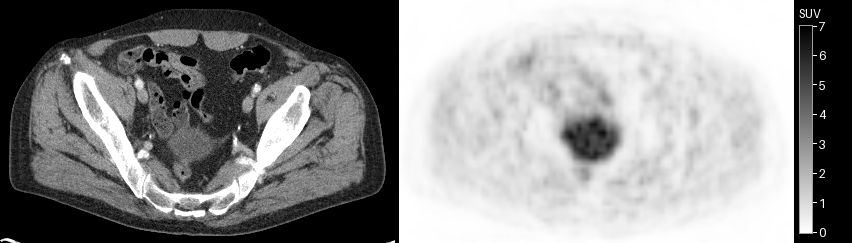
PET/CT with FDG, axial view; left: CT; right: PET, darker meaning more uptake.
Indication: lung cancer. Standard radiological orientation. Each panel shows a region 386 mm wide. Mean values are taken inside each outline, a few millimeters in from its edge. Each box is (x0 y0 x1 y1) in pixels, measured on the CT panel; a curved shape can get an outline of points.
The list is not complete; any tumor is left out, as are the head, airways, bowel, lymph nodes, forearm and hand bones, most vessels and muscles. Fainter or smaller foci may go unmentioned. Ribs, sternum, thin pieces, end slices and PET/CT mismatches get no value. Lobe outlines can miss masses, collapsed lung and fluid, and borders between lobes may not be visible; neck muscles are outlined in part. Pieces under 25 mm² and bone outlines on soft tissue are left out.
Pelvis.
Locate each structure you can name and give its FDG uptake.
| Structure | Location | Uptake |
|---|---|---|
| urinary bladder | (169 132 206 154) | peak SUV 6.3 in this picture |
| left iliac artery | (253 83 260 92) | - |
| right iliac artery | (135 78 142 88) | - |
| left iliac vein | (243 93 254 111) | - |
| right iliac vein | (137 89 148 102) | - |
| left gluteus maximus | outline 349,166 357,166 360,172 356,182 345,188 306,197 245,219 233,219 233,213 290,175 304,170 | SUVmean about 0.9 |
| right gluteus maximus | outline 36,150 65,156 96,177 122,187 148,209 148,214 135,214 103,200 43,182 32,168 32,156 | SUVmean about 0.8 |
| left gluteus medius | outline 343,93 353,96 359,110 360,126 354,159 336,168 309,165 280,171 278,169 301,150 322,143 334,132 337,98 | SUVmean about 1.1 |
| right gluteus medius | outline 44,80 51,80 55,111 63,125 96,156 108,161 109,168 82,155 47,148 38,142 33,129 33,104 36,89 | SUVmean about 1.2 |
| left gluteus minimus | outline 323,87 334,92 329,122 302,148 287,151 317,112 315,100 | SUVmean about 1.0 |
| right gluteus minimus | outline 58,72 65,73 68,78 72,100 99,136 102,148 90,143 61,111 55,83 | SUVmean about 1.1 |
| left iliopsoas | (257 66 317 117) | SUVmean about 0.9 |
| right iliopsoas | (75 56 132 115) | SUVmean about 1.0 |
| left ilium | outline 298,86 309,92 308,117 302,129 276,159 263,167 251,189 241,197 241,177 252,171 250,163 258,159 258,144 267,121 | SUVmean about 1.0 |
| right ilium | outline 78,72 94,81 97,91 119,118 132,152 139,156 137,162 145,175 140,191 130,188 106,144 84,117 73,91 73,80 and (63 55 69 63) | SUVmean about 1.1 |
| sacrum | (143 177 239 216) | SUVmean about 0.8 |
Increased uptake in or close to the urinary bladder lies at (163 117 217 160); peak SUV 6.7 in this picture.